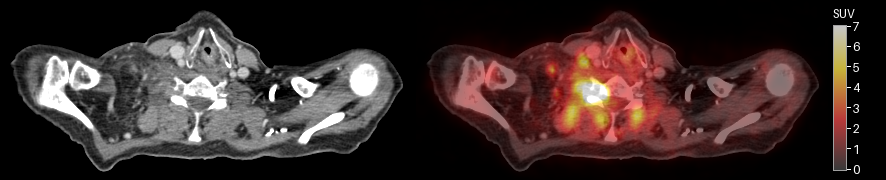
[18F]FDG PET/CT, axial view; CT on the left, PET fused with CT on the right.
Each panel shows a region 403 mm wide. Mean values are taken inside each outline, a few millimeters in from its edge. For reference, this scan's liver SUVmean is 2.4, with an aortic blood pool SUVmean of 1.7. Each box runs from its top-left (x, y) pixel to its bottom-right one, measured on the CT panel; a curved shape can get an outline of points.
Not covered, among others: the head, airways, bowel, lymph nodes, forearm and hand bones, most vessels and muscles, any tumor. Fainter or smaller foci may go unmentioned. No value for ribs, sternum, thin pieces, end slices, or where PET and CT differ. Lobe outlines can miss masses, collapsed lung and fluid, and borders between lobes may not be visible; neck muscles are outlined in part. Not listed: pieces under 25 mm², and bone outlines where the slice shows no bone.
The slice passes through the lower neck.
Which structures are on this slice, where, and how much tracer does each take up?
Anatomy and uptake:
- Left deep back muscles (part): (204, 112) to (234, 138)
- Right deep back muscles (part): (162, 108) to (186, 135)
- Left clavicle: (292, 78) to (318, 96); SUVmean about 0.8
- Right clavicle: (69, 62) to (98, 88); SUVmean about 1.6
- Left humerus: (348, 63) to (377, 95); SUVmean about 0.5
- Left scapula: outline (335, 112) (344, 112) (344, 117) (316, 130) (305, 141) (300, 140) (307, 130)
- Right scapula: outline (52, 57) (66, 63) (69, 75) (63, 91) (90, 122) (90, 127) (77, 117) (39, 101) (43, 71); SUVmean about 1.3
- Cervical vertebrae (parts of two levels): (173, 77) to (226, 108) and (172, 96) to (186, 107) and (190, 126) to (200, 141); SUVmean about 2.0
Focal uptake in the lower neck, right of the midline, next to the right deep back muscles, at (147, 71) to (199, 127): peak over SUV 7, where the scale ends. Focal uptake in the lower neck, right of the midline, in front of the spine, at (161, 54) to (174, 69): peak SUV 5.9 in this picture. Focal uptake in the lower neck, left of the midline, next to the left deep back muscles and the spine, at (214, 107) to (228, 127): peak SUV 5.5 in this picture. There is a focus of increased uptake in the lower neck, left of the midline, in front of the spine (peak SUV 3.4 in this picture), at (210, 49) to (216, 58).